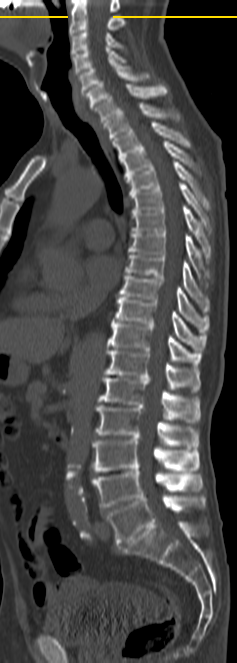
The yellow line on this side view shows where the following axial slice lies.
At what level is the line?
The line runs through the body of C2.
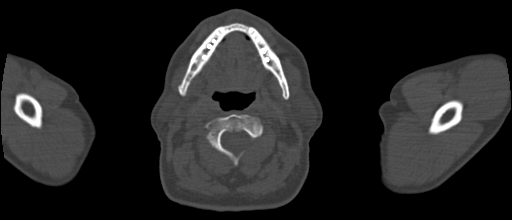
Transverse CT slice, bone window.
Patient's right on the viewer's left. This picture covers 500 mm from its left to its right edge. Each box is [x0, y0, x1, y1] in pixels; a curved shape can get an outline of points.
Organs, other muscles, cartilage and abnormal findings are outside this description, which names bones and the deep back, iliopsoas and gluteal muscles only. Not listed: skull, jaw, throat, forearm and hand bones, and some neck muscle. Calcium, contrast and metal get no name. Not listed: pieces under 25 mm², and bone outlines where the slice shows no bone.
Labeled structures:
C2 vertebra: outline 232,114 250,115 262,126 260,134 254,137 242,128 224,130 220,134 220,145 237,158 236,164 228,154 211,144 206,127 209,121
Left humerus: [428, 99, 463, 135]
Right humerus: [14, 92, 42, 129]